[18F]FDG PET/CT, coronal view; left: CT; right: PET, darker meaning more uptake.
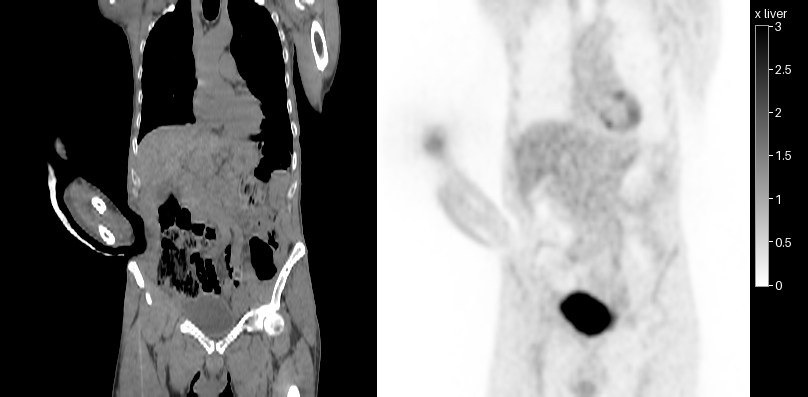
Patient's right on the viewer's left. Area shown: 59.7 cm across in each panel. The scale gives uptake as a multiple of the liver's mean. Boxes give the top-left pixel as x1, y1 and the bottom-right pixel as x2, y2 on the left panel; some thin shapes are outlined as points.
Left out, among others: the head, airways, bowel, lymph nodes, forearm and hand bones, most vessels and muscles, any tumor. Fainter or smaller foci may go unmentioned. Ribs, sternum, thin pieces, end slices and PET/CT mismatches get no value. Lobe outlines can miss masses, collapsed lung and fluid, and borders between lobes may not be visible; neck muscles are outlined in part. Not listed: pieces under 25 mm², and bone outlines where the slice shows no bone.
The plane lies in the middle of the trunk.
On this slice:
- Urinary bladder: x1=192 y1=300 x2=235 y2=337; peak above 3 times the liver's mean, the top of the scale
- Gallbladder: x1=153 y1=178 x2=174 y2=205; mean uptake 0.4 times the liver's
- Liver: x1=139 y1=125 x2=232 y2=215; mean uptake on this slice 1.0 times the whole liver's mean
- Left lower lobe: x1=253 y1=88 x2=292 y2=149; mean uptake 0.2 times the liver's
- Right lower lobe: outline 162,116 176,116 177,119 185,119 185,124 157,124 156,127 146,130 139,140 140,128 147,128 148,125 152,125
- Right middle lobe: x1=140 y1=72 x2=196 y2=127; mean uptake 0.2 times the liver's
- Left upper lobe: x1=228 y1=0 x2=284 y2=108; mean uptake 0.2 times the liver's
- Right upper lobe: x1=143 y1=0 x2=194 y2=77; mean uptake 0.1 times the liver's
- Pancreas: x1=181 y1=169 x2=206 y2=190 and x1=226 y1=169 x2=234 y2=180; mean uptake 0.9 times the liver's
- Stomach: x1=233 y1=141 x2=258 y2=171; mean uptake 0.8 times the liver's
- Myocardium: outline 235,94 252,94 253,97 257,97 262,109 262,124 255,133 244,133 243,137 241,137 240,133 229,133 228,130 225,130 222,109 225,109 227,121 234,131 251,131 252,128 256,127 258,121 258,109 255,103 251,99 245,99 244,96 235,96
- Right atrium: x1=192 y1=84 x2=221 y2=124; mean uptake 0.7 times the liver's
- Left ventricle: x1=223 y1=97 x2=257 y2=130; mean uptake 0.9 times the liver's
- Right ventricle: x1=216 y1=122 x2=221 y2=124
- Aorta: x1=198 y1=25 x2=233 y2=99 and x1=197 y1=181 x2=220 y2=212; mean uptake 0.7 times the liver's
- Left external iliac artery: x1=246 y1=294 x2=248 y2=299
- Right external iliac artery: x1=173 y1=294 x2=178 y2=302
- Left external iliac or femoral vein: x1=239 y1=297 x2=248 y2=312
- Right external iliac or femoral vein: x1=176 y1=303 x2=180 y2=315
- Inferior vena cava: x1=196 y1=122 x2=208 y2=130
- Pulmonary artery: x1=218 y1=53 x2=238 y2=80; mean uptake 0.7 times the liver's
- Left gluteus medius: x1=293 y1=263 x2=312 y2=321; mean uptake 0.3 times the liver's
- Left gluteus minimus: x1=284 y1=269 x2=301 y2=324; mean uptake 0.3 times the liver's
- Left iliopsoas: x1=246 y1=269 x2=280 y2=305 and x1=273 y1=331 x2=289 y2=355; mean uptake 0.3 times the liver's
- Right iliopsoas: x1=141 y1=281 x2=174 y2=343; mean uptake 0.5 times the liver's
- Left ilium, acetabulum and pubic bone: outline 296,244 303,244 304,252 303,255 296,259 296,262 292,263 290,271 287,272 285,283 280,291 279,308 268,308 263,316 262,327 258,327 257,330 246,330 244,327 243,330 236,334 233,340 229,341 222,352 217,352 216,344 218,341 227,338 230,331 234,330 246,313 251,313 252,309 259,309 260,306 269,305 275,290 275,284 280,277 282,269 287,265; mean uptake 0.6 times the liver's
- Right pubic bone: outline 187,319 188,322 191,322 195,328 201,331 204,338 209,338 212,341 212,352 207,352 204,344 200,343 193,333 185,333 184,330 181,330 181,325; mean uptake 0.8 times the liver's
- Right ilium: x1=128 y1=263 x2=143 y2=287 and x1=146 y1=294 x2=150 y2=302
- Left femur: x1=263 y1=313 x2=283 y2=337 and x1=287 y1=384 x2=298 y2=396; mean uptake 0.4 times the liver's
- Left humerus: x1=311 y1=19 x2=327 y2=71 and x1=301 y1=0 x2=314 y2=5; mean uptake 0.3 times the liver's
- Right humerus: x1=110 y1=0 x2=114 y2=2
- Left scapula: x1=295 y1=0 x2=303 y2=8
- Right ribs: x1=164 y1=6 x2=174 y2=15 and x1=149 y1=22 x2=153 y2=30 and x1=140 y1=41 x2=144 y2=52 and x1=138 y1=66 x2=141 y2=80 and x1=139 y1=91 x2=141 y2=102 and x1=137 y1=113 x2=140 y2=127 and x1=133 y1=138 x2=136 y2=152 and x1=132 y1=172 x2=138 y2=180
- Left ribs: x1=254 y1=0 x2=262 y2=5 and x1=272 y1=13 x2=277 y2=24 and x1=279 y1=31 x2=283 y2=40 and x1=282 y1=50 x2=286 y2=62 and x1=285 y1=75 x2=288 y2=87 and x1=287 y1=100 x2=291 y2=115 and x1=291 y1=122 x2=296 y2=137 and x1=293 y1=153 x2=296 y2=168 and x1=289 y1=184 x2=296 y2=196
Increased uptake in or close to the urinary bladder lies at x1=183 y1=291 x2=236 y2=337; peak above 3 times the liver's mean, the top of the scale.